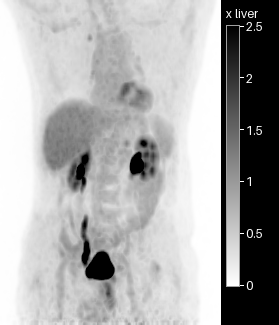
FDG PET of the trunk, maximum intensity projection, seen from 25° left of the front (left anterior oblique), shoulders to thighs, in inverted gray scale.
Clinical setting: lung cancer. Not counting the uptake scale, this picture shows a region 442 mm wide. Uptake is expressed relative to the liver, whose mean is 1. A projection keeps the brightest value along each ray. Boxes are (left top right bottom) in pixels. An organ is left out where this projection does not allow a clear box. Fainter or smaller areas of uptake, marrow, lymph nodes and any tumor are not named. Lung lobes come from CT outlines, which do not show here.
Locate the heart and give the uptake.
At (88 72 154 118); peak uptake 1.7 times the liver's mean.
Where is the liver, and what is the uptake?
At (40 100 128 178); projected value about 1.1 x the liver's mean.
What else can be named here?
Left kidney: (130 137 161 185); peak above 2.5 times the liver's mean, the top of the scale
Urinary bladder: (83 249 116 280); peak above 2.5 times the liver's mean, the top of the scale
Spleen: (143 117 174 170); projected value about 0.7 x the liver's mean
Right kidney: (64 150 92 193); peak above 2.5 times the liver's mean, the top of the scale
Further areas of uptake project over the abdomen or pelvis at (81 239 90 265) and (81 219 87 232); brightest of these: peak above 2.5 times the liver's mean, the top of the scale.